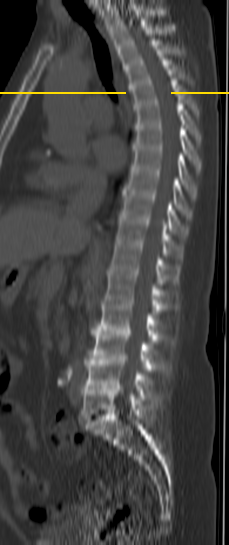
The yellow line on this side view shows where the following axial slice lies.
The line crosses the T5 vertebral body.
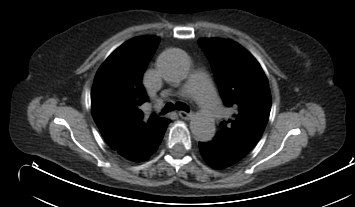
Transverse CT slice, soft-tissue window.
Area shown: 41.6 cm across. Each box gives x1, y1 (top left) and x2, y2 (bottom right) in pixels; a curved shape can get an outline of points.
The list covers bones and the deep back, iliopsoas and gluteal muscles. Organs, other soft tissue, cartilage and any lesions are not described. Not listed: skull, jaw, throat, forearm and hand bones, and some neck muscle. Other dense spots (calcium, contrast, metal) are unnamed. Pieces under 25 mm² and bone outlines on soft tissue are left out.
The T5 vertebra is at x1=168 y1=123 x2=190 y2=149 and x1=164 y1=155 x2=190 y2=170. The left 3rd rib is at x1=253 y1=52 x2=268 y2=75. Left 4th rib at x1=269 y1=105 x2=275 y2=121. Left 5th rib: x1=252 y1=137 x2=265 y2=157. The right 3rd rib is at x1=106 y1=41 x2=120 y2=56. Right 4th rib at x1=86 y1=92 x2=89 y2=108. Right 5th rib at x1=92 y1=129 x2=103 y2=149. The right 6th rib is at x1=134 y1=150 x2=163 y2=168. Sternum at x1=174 y1=27 x2=194 y2=38. The left scapula is at x1=246 y1=129 x2=299 y2=172. Right scapula: x1=55 y1=118 x2=108 y2=165. The left deep back muscles are at x1=180 y1=163 x2=206 y2=180. The right deep back muscles are at x1=147 y1=161 x2=172 y2=177.